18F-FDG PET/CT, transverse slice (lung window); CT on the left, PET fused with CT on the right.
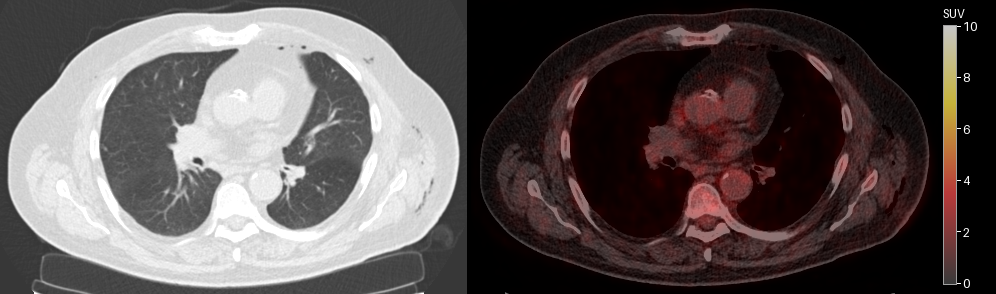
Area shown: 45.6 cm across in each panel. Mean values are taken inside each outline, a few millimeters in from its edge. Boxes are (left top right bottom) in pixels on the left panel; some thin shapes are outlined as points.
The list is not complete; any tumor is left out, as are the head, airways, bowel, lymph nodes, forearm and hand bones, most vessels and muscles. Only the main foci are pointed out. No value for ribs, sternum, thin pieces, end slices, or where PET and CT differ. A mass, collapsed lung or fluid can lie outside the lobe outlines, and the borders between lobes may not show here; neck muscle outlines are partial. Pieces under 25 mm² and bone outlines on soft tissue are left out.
Thoracic level.
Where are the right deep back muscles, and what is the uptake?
At (185 241 230 265); SUVmean about 0.7.
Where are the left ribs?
At (338 55 361 80) and (371 106 380 132) and (358 155 375 199) and outline 256,211 268,223 282,230 291,233 315,233 318,236 310,239 287,239 277,236 255,222 253,214.
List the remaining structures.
Right upper lobe: (99 49 236 189); SUVmean about 0.3
Left lower lobe: (267 156 361 229); SUVmean about 0.5
Left scapula: outline 402,171 405,172 403,185 390,194 390,199 385,201 380,213 368,225 361,228 361,225 376,213 378,206 385,200 384,195 389,193 391,184
Right ribs: (96 78 115 108) and (90 132 98 159) and outline 99,180 104,181 109,189 118,207 119,220 127,229 116,219 108,206 100,189 and (205 212 217 234) and (185 238 193 243)
Left deep back muscles: (242 238 287 259); SUVmean about 0.7
Right lower lobe: (111 163 221 236); SUVmean about 0.6
Aorta: (213 93 249 125) and (250 169 281 200); SUVmean about 1.7
Left upper lobe: (282 52 372 165); SUVmean about 0.4
Main pulmonary artery: (251 75 286 117); SUVmean about 1.1
Pulmonary artery: (182 140 218 157); SUVmean about 1.1
Vertebrae (parts of two levels): (217 184 252 219) and (214 227 258 242) and (233 249 240 260); SUVmean about 2.3
Right middle lobe: outline 193,116 195,119 192,123 185,123 176,129 175,143 170,146 172,155 168,154 162,145 162,132 171,124 183,123
Sternum: (212 27 249 45)
Right scapula: outline 59,180 66,183 72,199 85,209 89,218 107,231 91,224 69,198 58,193 57,182